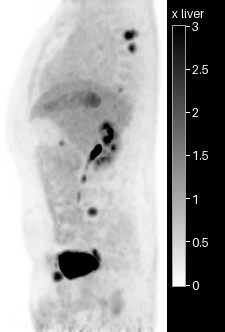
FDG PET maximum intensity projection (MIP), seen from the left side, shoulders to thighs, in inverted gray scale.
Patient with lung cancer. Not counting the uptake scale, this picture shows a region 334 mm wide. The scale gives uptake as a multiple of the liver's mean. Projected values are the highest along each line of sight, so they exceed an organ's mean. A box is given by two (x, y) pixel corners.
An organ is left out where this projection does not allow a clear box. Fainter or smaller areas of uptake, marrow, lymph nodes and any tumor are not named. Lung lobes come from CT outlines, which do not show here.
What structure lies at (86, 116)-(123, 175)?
Kidney region, peak above 3 times the liver's mean, the top of the scale.
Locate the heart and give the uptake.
At (36, 51)-(99, 95); peak uptake 1.1 times the liver's mean.
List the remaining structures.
Urinary bladder: (54, 249)-(99, 280); peak above 3 times the liver's mean, the top of the scale
Liver: (27, 76)-(133, 160); projected value about 1.1 x the liver's mean
A focus of increased uptake lies at the level of the chest, at (122, 29)-(137, 40); peak above 3 times the liver's mean, the top of the scale. Focal uptake at the level of the chest, at (126, 41)-(135, 52): peak above 3 times the liver's mean, the top of the scale. A focus of increased uptake lies at the level of the pelvis, at (88, 209)-(96, 215); peak uptake 2.7 times the liver's mean.
Further increased uptake at (53, 271)-(62, 282) and (92, 249)-(100, 262) (brightest of these: peak above 3 times the liver's mean, the top of the scale) lies outside the named organs, though on this projection it may overlap them.